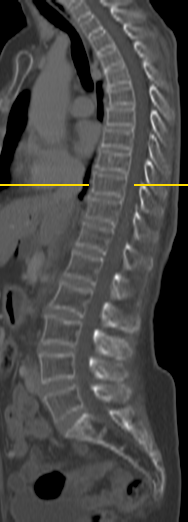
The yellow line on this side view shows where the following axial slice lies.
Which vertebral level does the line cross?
The line crosses the T10 vertebral body.
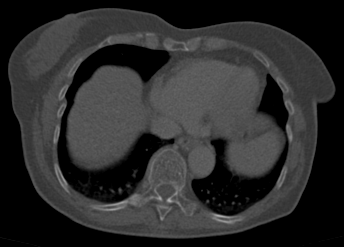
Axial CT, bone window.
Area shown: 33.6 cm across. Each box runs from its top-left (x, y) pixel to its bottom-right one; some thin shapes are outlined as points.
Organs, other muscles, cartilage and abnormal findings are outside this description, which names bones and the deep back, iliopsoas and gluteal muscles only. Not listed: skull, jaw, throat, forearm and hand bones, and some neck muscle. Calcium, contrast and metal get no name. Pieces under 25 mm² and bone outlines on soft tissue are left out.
[{"structure": "part of T9", "location": "(156, 205) to (170, 219)"}, {"structure": "T10 vertebra", "location": "(136, 148) to (193, 214)"}, {"structure": "left 5th rib", "location": "(256, 52) to (269, 67)"}, {"structure": "left 6th rib", "location": "(277, 78) to (287, 93)"}, {"structure": "left 7th rib", "location": "(285, 100) to (293, 114)"}, {"structure": "left 8th rib", "location": "(287, 125) to (292, 142)"}, {"structure": "left 9th rib", "location": "(276, 168) to (286, 188)"}, {"structure": "left 10th rib", "location": "(209, 212) to (241, 222)"}, {"structure": "right 5th rib", "location": "(68, 60) to (79, 76)"}, {"structure": "right 6th rib", "location": "(59, 86) to (67, 99)"}, {"structure": "right 7th rib", "location": "(57, 105) to (66, 116)"}, {"structure": "right 8th rib", "location": "(54, 126) to (59, 144)"}, {"structure": "right 9th rib", "location": "(54, 165) to (69, 193)"}, {"structure": "right 10th rib", "location": "(93, 194) to (141, 210)"}, {"structure": "sternum", "location": "(164, 40) to (190, 50)"}, {"structure": "left deep back muscles", "location": "(167, 209) to (209, 228)"}, {"structure": "right deep back muscles", "location": "(116, 206) to (156, 224)"}]